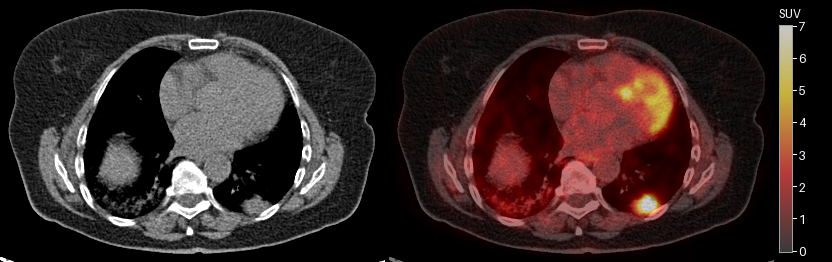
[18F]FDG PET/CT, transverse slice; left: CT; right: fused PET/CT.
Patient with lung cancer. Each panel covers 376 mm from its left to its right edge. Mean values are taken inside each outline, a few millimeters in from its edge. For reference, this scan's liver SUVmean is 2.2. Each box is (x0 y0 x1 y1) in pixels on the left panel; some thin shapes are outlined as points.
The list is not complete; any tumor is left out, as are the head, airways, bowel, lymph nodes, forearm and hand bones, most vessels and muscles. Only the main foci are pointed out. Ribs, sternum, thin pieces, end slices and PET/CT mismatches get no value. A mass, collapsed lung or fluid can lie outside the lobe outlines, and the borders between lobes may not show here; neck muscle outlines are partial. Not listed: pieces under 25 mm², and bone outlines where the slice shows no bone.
Lower chest and upper abdomen.
Liver at (102 148 133 181). The lower lobe of the left lung is at (232 147 293 202) and (213 181 232 204), mean SUV 0.8, well below the liver. Lower lobe of the right lung: (138 131 172 156) and (134 159 162 192) and (85 136 104 165) and (103 99 116 112) and (159 167 166 184) and (87 166 95 179). The middle lobe of the right lung is at (88 48 178 138), mean SUV 0.7, well below the liver. The upper lobe of the left lung is at (254 106 301 172), mean SUV 0.9, below the liver. The heart muscle is at outline 256,70 269,73 278,82 282,107 269,130 248,138 246,131 259,125 273,107 270,83 265,79 254,79 236,95 223,92 223,88 243,74, mean SUV 4.1, above the liver. Left atrium, (174 114 242 153), mean SUV 1.6, below the liver. The right atrium is at (159 70 195 118), mean SUV 1.4, below the liver. Left ventricle (216 79 272 132): mean SUV 2.9, above the liver. Right ventricle, (186 54 256 87), mean SUV 1.6, below the liver. Aorta, (203 154 230 182) and (196 90 212 110), mean SUV 1.5, below the liver. Left paraspinal muscles (196 213 233 230): mean SUV 1.0. The right paraspinal muscles are at (146 214 184 233), mean SUV 1.0. The left scapula is at (302 164 324 192). Right scapula at (55 157 72 190). Sternum at (188 39 218 48). Vertebrae (parts of three levels) at (180 162 204 178) and (171 168 207 196) and (160 203 209 218) and (187 225 192 234). The right ribs are at (94 70 115 104) and (77 126 85 145) and (76 159 84 178) and (82 185 93 209) and (167 188 171 200) and (109 217 135 226). Left ribs at (283 76 298 105) and (302 122 309 138) and (302 146 310 161) and (294 168 304 187) and (208 190 221 209) and (256 205 278 219).
Focal uptake in the chest, left of the midline, next to the lower lobe of the left lung and a left rib, at (245 193 271 215): peak above the display maximum of SUV 7.